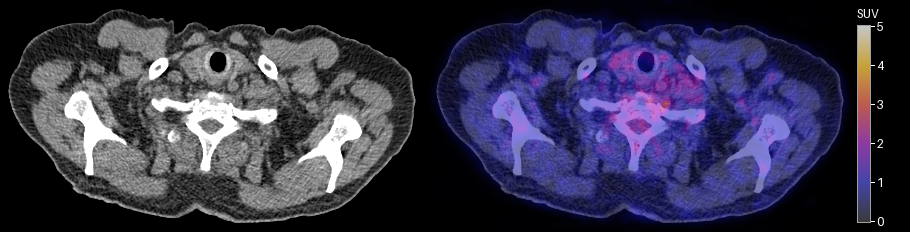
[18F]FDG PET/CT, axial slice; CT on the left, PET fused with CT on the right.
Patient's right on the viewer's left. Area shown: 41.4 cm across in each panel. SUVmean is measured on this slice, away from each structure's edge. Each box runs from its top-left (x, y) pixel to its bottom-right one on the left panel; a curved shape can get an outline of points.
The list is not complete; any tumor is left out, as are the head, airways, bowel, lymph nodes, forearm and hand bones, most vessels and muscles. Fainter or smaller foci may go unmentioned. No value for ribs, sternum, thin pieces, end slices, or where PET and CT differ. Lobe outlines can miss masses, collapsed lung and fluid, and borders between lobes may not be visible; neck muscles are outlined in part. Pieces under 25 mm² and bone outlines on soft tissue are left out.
The slice passes through the thoracic inlet.
| Structure | Location | Uptake |
|---|---|---|
| left lobe of the thyroid | (230, 59) to (241, 79) | - |
| right lobe of the thyroid | (195, 58) to (202, 77) | - |
| left paraspinal muscles | (215, 138) to (243, 172) | mean SUV 1.1 |
| right paraspinal muscles | (172, 133) to (200, 165) | mean SUV 1.0 |
| left clavicle | (258, 55) to (277, 79) | - |
| right clavicle | (149, 57) to (168, 79) | - |
| left scapula | outline (341, 113) (352, 114) (361, 132) (357, 138) (340, 146) (342, 166) (333, 189) (328, 192) (331, 175) (328, 162) (322, 157) (303, 158) (329, 132) (335, 117) | mean SUV 1.0 |
| right scapula | outline (79, 91) (89, 95) (94, 111) (118, 139) (104, 140) (95, 146) (91, 174) (85, 171) (84, 126) (79, 120) (66, 116) (64, 111) (72, 95) | mean SUV 1.1 |
| vertebrae (parts of three levels) | (207, 92) to (223, 98) and outline (206, 101) (213, 106) (226, 104) (240, 128) (221, 136) (209, 156) (209, 168) (202, 169) (204, 149) (201, 140) (184, 119) and (169, 132) to (178, 140) | mean SUV 1.7 |
| right rib | (152, 99) to (190, 111) | - |
| left rib | (233, 108) to (275, 123) | - |